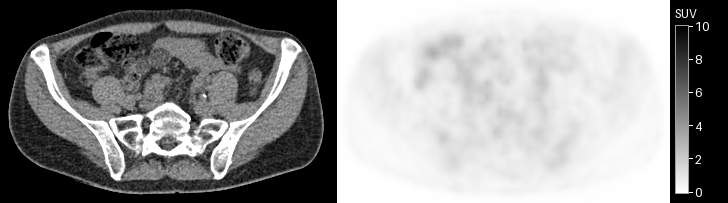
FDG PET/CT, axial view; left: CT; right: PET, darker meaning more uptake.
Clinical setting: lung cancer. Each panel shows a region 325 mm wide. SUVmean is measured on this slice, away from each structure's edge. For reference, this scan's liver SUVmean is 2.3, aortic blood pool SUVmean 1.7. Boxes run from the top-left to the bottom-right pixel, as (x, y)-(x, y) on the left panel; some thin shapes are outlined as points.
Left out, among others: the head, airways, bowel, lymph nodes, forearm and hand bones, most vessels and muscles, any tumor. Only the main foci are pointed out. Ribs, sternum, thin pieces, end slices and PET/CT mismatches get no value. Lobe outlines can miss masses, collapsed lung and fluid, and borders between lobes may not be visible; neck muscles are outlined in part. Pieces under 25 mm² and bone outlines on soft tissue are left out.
The slice passes through the pelvis.
Left iliac artery: (199, 82)-(214, 92). The right iliac artery is at (126, 84)-(137, 92). Left iliac vein, (193, 101)-(214, 115), SUVmean 1.6, below the liver. Right iliac vein at (123, 95)-(135, 107). Left deep back muscles, (172, 159)-(206, 180), SUVmean 0.7. Right deep back muscles (127, 158)-(162, 178): SUVmean 0.7. Right gluteus maximus at (81, 152)-(102, 166). Left gluteus medius, outline (298, 70) (305, 78) (305, 90) (294, 120) (259, 151) (238, 160) (239, 142) (284, 94), SUVmean 0.6. Right gluteus medius outline (30, 85) (89, 131) (102, 148) (102, 155) (93, 154) (42, 123) (27, 97): SUVmean 0.6. The right gluteus minimus is at (35, 68)-(45, 86). Left iliopsoas, outline (276, 59) (279, 64) (272, 89) (252, 112) (232, 118) (213, 106) (207, 95) (207, 85) (213, 76) (218, 73) (231, 75) (235, 81) (234, 103) (242, 104) (260, 95), SUVmean 0.7. The right iliopsoas is at (56, 76)-(125, 118), SUVmean 0.8. The left ilium is at outline (284, 38) (292, 39) (300, 50) (291, 62) (283, 86) (238, 136) (225, 174) (222, 178) (215, 178) (210, 166) (213, 150) (223, 140) (230, 122) (254, 115) (270, 94) (278, 75), SUVmean 1.3. The right ilium is at outline (41, 44) (48, 47) (52, 75) (66, 101) (84, 118) (108, 124) (125, 165) (118, 180) (110, 175) (103, 147) (95, 133) (61, 106) (50, 92) (46, 76) (30, 54), SUVmean 1.2. Sacrum, (110, 102)-(226, 157), SUVmean 1.4.